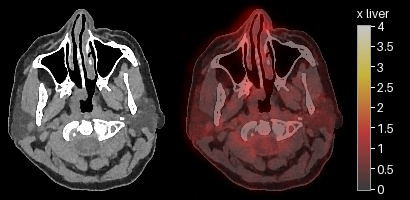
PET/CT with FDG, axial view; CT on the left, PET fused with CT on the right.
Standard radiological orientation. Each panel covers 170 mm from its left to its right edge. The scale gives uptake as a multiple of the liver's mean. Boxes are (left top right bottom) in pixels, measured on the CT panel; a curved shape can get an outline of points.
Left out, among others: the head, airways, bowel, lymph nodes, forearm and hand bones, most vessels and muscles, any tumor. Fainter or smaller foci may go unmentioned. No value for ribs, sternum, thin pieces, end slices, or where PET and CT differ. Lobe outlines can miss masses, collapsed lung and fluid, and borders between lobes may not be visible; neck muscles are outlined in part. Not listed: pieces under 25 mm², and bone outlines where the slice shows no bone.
Level of the upper cervical spine.
Structures:
- Cervical vertebrae (parts of two levels): (95 120 123 140) and (63 121 76 139) and (75 121 92 134)